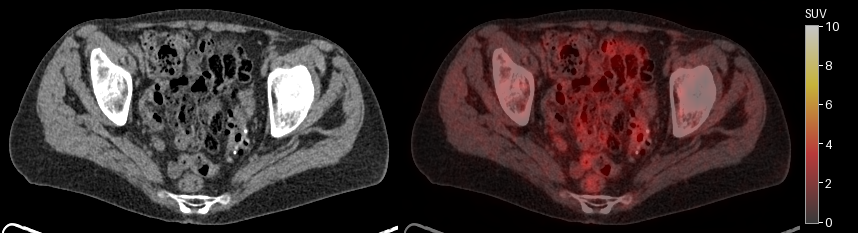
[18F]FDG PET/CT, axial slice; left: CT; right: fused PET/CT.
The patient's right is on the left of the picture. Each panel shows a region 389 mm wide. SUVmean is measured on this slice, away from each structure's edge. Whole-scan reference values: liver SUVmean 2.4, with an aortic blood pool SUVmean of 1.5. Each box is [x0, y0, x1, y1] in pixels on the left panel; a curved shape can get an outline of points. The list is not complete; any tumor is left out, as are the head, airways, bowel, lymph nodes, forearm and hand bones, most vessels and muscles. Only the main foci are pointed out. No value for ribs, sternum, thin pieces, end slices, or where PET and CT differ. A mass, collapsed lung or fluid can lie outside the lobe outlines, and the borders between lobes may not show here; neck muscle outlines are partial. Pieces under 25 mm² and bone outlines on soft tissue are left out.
Pelvic level.
Anatomy and uptake:
Left external iliac or femoral artery: [268, 51, 278, 59]
Right external iliac or femoral artery: [131, 45, 141, 56]
Left external iliac or femoral vein: [260, 59, 267, 74]
Right external iliac or femoral vein: [139, 55, 143, 68]
Left gluteus maximus: outline 351,132 352,145 336,161 297,171 253,195 240,193 240,189 257,174 288,155; SUVmean 0.7
Right gluteus maximus: outline 43,115 95,135 127,155 146,172 164,201 148,195 110,168 54,147 43,131; SUVmean 0.9
Left gluteus medius: [319, 82, 358, 136]; SUVmean 1.0
Right gluteus medius: [37, 57, 81, 125] and [97, 128, 104, 133]; SUVmean 1.1
Left gluteus minimus: outline 333,74 341,75 340,93 320,121 301,130 302,123 321,98; SUVmean 1.2
Right gluteus minimus: outline 70,52 75,52 78,57 82,81 102,116 88,111 68,84 65,62; SUVmean 1.1
Left iliopsoas: [274, 45, 320, 65]; SUVmean 1.0
Right iliopsoas: [85, 31, 133, 71]; SUVmean 1.1
Left ilium and acetabulum: [268, 65, 313, 136]; SUVmean 1.3
Right ilium and acetabulum: [91, 48, 131, 124]; SUVmean 1.6
Sacrum: [158, 193, 228, 213]; SUVmean 0.9